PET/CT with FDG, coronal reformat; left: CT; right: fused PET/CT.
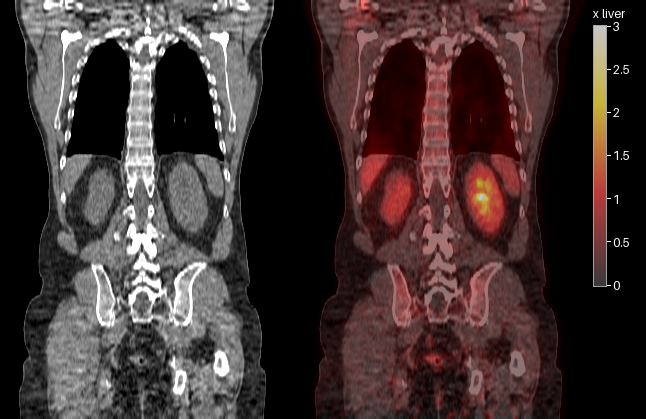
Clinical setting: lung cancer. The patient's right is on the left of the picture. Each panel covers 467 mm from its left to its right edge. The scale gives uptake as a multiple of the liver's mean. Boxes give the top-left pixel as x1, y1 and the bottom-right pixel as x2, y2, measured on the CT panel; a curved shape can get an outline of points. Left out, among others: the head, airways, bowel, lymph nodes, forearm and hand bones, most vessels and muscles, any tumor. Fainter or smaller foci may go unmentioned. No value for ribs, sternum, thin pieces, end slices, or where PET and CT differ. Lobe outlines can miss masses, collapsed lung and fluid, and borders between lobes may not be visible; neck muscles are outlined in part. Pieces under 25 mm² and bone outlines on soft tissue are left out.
The plane lies in the back part of the trunk.
Structures:
Left kidney: x1=169 y1=163 x2=207 y2=230; mean uptake 1.2 times the liver's
Right kidney: x1=85 y1=169 x2=114 y2=224; mean uptake 1.0 times the liver's
Liver: x1=63 y1=156 x2=90 y2=193; here 1.0 times the whole liver's mean
Left lower lobe: x1=155 y1=44 x2=222 y2=158; mean uptake 0.3 times the liver's
Right lower lobe: x1=67 y1=69 x2=128 y2=158; mean uptake 0.3 times the liver's
Left upper lobe: outline 179,41 182,44 186,44 188,49 195,53 204,77 201,77 192,68 185,53 179,46
Right upper lobe: x1=81 y1=41 x2=128 y2=80; mean uptake 0.2 times the liver's
Spleen: x1=195 y1=156 x2=224 y2=196; mean uptake 0.7 times the liver's
Left deep back muscles: x1=151 y1=9 x2=167 y2=37 and x1=157 y1=256 x2=168 y2=265; mean uptake 0.3 times the liver's
Right deep back muscles: x1=109 y1=247 x2=131 y2=284 and x1=126 y1=9 x2=144 y2=37; mean uptake 0.3 times the liver's
Left gluteus maximus: x1=216 y1=313 x2=239 y2=359 and x1=198 y1=406 x2=220 y2=418
Right gluteus maximus: x1=48 y1=297 x2=97 y2=418; mean uptake 0.2 times the liver's
Left gluteus medius: x1=194 y1=269 x2=226 y2=334; mean uptake 0.3 times the liver's
Right gluteus medius: x1=74 y1=269 x2=96 y2=315; mean uptake 0.3 times the liver's
Left psoas: x1=160 y1=206 x2=166 y2=227
Left ilium: x1=172 y1=263 x2=205 y2=324; mean uptake 0.5 times the liver's
Left hip bone: x1=171 y1=356 x2=186 y2=396; mean uptake 0.3 times the liver's
Right ilium: x1=91 y1=266 x2=114 y2=327; mean uptake 0.6 times the liver's
Right ischium: x1=105 y1=381 x2=110 y2=387
Sacrum: x1=112 y1=288 x2=172 y2=324; mean uptake 0.4 times the liver's
Left clavicle: x1=214 y1=0 x2=226 y2=8
Right clavicle: x1=65 y1=0 x2=81 y2=8
Left femur: x1=214 y1=350 x2=228 y2=377
Left scapula: outline 212,31 214,34 219,34 220,31 227,31 228,34 225,50 226,74 230,105 235,116 234,130 230,130 229,127 231,109 226,90 225,56 221,44 217,43 216,40 210,40 and x1=230 y1=0 x2=248 y2=12; mean uptake 0.4 times the liver's
Right scapula: outline 61,31 80,31 81,37 80,40 74,40 73,43 68,44 63,56 63,90 58,109 60,124 59,127 55,127 55,116 61,96 63,77 and x1=45 y1=0 x2=63 y2=12; mean uptake 0.4 times the liver's
Vertebrae (parts of 16 levels): x1=146 y1=19 x2=148 y2=24 and x1=144 y1=28 x2=150 y2=37 and x1=126 y1=31 x2=129 y2=37 and x1=135 y1=34 x2=167 y2=49 and x1=130 y1=47 x2=140 y2=52 and x1=149 y1=47 x2=156 y2=55 and x1=132 y1=63 x2=150 y2=77 and x1=131 y1=78 x2=150 y2=93 and x1=129 y1=97 x2=150 y2=108 and x1=127 y1=109 x2=150 y2=127 and x1=127 y1=125 x2=151 y2=143 and x1=126 y1=144 x2=153 y2=162 and x1=125 y1=163 x2=153 y2=180 and x1=127 y1=181 x2=134 y2=196 and x1=145 y1=181 x2=153 y2=196 and x1=124 y1=206 x2=134 y2=218 and x1=149 y1=206 x2=153 y2=215 and x1=127 y1=222 x2=163 y2=255 and x1=114 y1=231 x2=118 y2=240 and x1=127 y1=244 x2=130 y2=252 and x1=152 y1=244 x2=156 y2=255 and x1=133 y1=253 x2=155 y2=271 and x1=157 y1=266 x2=159 y2=271 and x1=132 y1=272 x2=157 y2=287; mean uptake 0.6 times the liver's
Right ribs: x1=107 y1=28 x2=119 y2=37 and x1=85 y1=41 x2=99 y2=52 and x1=120 y1=44 x2=126 y2=46 and x1=78 y1=56 x2=85 y2=68 and x1=130 y1=56 x2=132 y2=68 and x1=72 y1=75 x2=78 y2=87 and x1=70 y1=91 x2=76 y2=102 and x1=68 y1=109 x2=73 y2=121 and x1=65 y1=131 x2=69 y2=143 and x1=60 y1=156 x2=64 y2=168 and x1=61 y1=194 x2=64 y2=202
Left ribs: outline 179,28 186,28 187,31 191,31 191,33 194,34 196,40 199,41 200,46 197,46 196,43 193,43 193,41 190,40 189,37 185,37 184,33 180,33 and x1=168 y1=34 x2=177 y2=43 and x1=158 y1=47 x2=164 y2=52 and x1=201 y1=56 x2=209 y2=68 and x1=152 y1=63 x2=154 y2=68 and x1=208 y1=75 x2=215 y2=83 and x1=210 y1=91 x2=216 y2=99 and x1=214 y1=106 x2=219 y2=115 and x1=215 y1=122 x2=221 y2=130 and x1=220 y1=141 x2=225 y2=152 and x1=225 y1=169 x2=229 y2=180 and x1=224 y1=206 x2=227 y2=218
On PET there is increased uptake at x1=180 y1=194 x2=191 y2=202 and x1=181 y1=181 x2=185 y2=187, in or next to the left kidney (highest among them: peak over 3 x liver, where the scale ends).